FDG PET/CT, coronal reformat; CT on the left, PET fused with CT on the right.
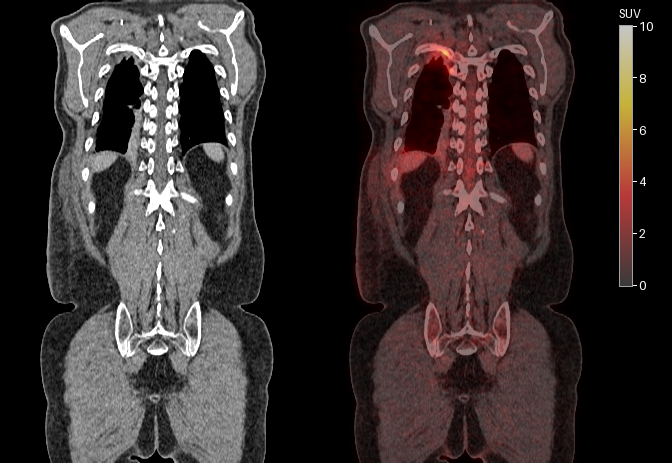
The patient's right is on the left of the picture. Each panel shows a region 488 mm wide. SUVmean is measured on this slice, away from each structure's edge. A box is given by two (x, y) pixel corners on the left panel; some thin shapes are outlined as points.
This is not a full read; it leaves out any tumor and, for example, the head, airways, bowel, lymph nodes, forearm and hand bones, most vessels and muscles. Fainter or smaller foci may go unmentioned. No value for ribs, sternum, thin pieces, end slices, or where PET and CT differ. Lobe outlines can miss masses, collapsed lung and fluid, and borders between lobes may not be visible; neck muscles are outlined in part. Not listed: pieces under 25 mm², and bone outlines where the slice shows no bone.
The plane lies in the back part of the trunk.
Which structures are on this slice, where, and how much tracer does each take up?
Liver (91, 152)-(116, 171): SUVmean about 2.5. Left lower lobe (179, 51)-(225, 155): SUVmean about 0.6. Right lower lobe, (96, 86)-(142, 153), SUVmean about 1.0. Right upper lobe (104, 58)-(139, 108): SUVmean about 0.9. Spleen (203, 144)-(223, 162): SUVmean about 2.0. Left deep back muscles, (163, 201)-(205, 329) and (165, 21)-(181, 53), SUVmean about 0.9. The right deep back muscles are at (113, 202)-(157, 331) and (138, 22)-(158, 53), SUVmean about 0.8. Left gluteus maximus (167, 309)-(242, 462): SUVmean about 0.7. Right gluteus maximus, (68, 311)-(143, 462), SUVmean about 0.7. Left ilium, (183, 302)-(199, 353), SUVmean about 1.5. Right ilium (116, 302)-(131, 353): SUVmean about 1.6. The sacrum is at (126, 321)-(189, 355), SUVmean about 1.1. Left scapula, outline (240, 11) (242, 11) (242, 18) (240, 19) (237, 25) (235, 26) (233, 31) (230, 32) (230, 35) (228, 37) (234, 54) (234, 61) (236, 64) (236, 89) (233, 95) (232, 95) (231, 93) (231, 84) (235, 80) (235, 67) (232, 63) (231, 47) (228, 44) (226, 36) (224, 35) (222, 31) (207, 31) (206, 29) (204, 29) (203, 27) (201, 27) (199, 25) (199, 22) (203, 26) (206, 26) (207, 28) (228, 28) (234, 20) (236, 13) (239, 13), SUVmean about 0.9. The right scapula is at outline (60, 26) (65, 26) (79, 45) (83, 45) (98, 34) (101, 34) (87, 44) (81, 52) (79, 74) (82, 95) (87, 101) (86, 106) (83, 104) (77, 74) (80, 54) (62, 35), SUVmean about 0.8. Vertebrae (parts of 16 levels), (159, 17)-(162, 25) and (160, 34)-(162, 40) and (159, 45)-(166, 55) and (143, 52)-(182, 68) and (167, 67)-(176, 80) and (148, 69)-(158, 80) and (151, 86)-(156, 98) and (167, 88)-(171, 100) and (149, 105)-(155, 117) and (165, 107)-(171, 117) and (149, 122)-(155, 134) and (165, 122)-(170, 134) and (148, 139)-(153, 153) and (167, 139)-(170, 153) and (148, 157)-(153, 173) and (167, 157)-(173, 173) and (143, 180)-(177, 209) and (169, 202)-(173, 215) and (146, 204)-(150, 215) and (156, 214)-(164, 230) and (157, 240)-(161, 254) and (157, 262)-(160, 278) and (157, 283)-(160, 299) and (157, 304)-(160, 314), SUVmean about 1.8. Right ribs at (106, 45)-(144, 59) and (99, 64)-(109, 76) and (141, 66)-(147, 76) and (145, 82)-(150, 95) and (95, 88)-(101, 100) and (143, 99)-(149, 111) and (92, 112)-(98, 125) and (143, 118)-(148, 130) and (85, 139)-(91, 149) and (141, 139)-(146, 147) and (140, 161)-(145, 170) and (83, 169)-(87, 179) and (134, 189)-(142, 194) and (90, 201)-(94, 211). Left ribs: (181, 45)-(216, 57) and (176, 66)-(183, 76) and (214, 66)-(223, 76) and (220, 88)-(227, 98) and (173, 101)-(177, 113) and (224, 111)-(230, 123) and (172, 120)-(177, 130) and (228, 133)-(234, 145) and (172, 135)-(177, 145) and (230, 163)-(235, 173) and (176, 163)-(182, 171) and (226, 193)-(230, 203) and (181, 193)-(197, 201).
There is a focus of increased uptake in the chest, right of the midline, next to the right upper lobe and a right rib (peak SUV 6.0 in this picture), at (123, 49)-(143, 72).